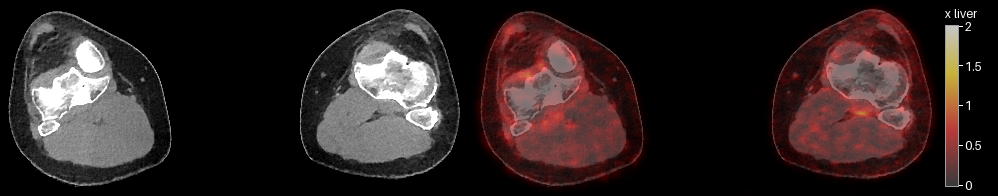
FDG PET/CT, axial slice; left: CT; right: fused PET/CT.
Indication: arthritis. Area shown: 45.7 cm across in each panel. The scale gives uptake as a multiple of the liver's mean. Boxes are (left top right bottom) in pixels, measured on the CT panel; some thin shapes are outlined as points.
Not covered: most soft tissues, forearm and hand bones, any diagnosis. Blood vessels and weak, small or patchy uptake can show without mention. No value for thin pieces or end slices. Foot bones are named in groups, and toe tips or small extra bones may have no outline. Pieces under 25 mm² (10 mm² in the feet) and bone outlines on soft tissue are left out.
At or near the knees.
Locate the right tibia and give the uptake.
At (31 64 108 119); mean uptake 0.2 times the liver's.
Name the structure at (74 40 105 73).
Right femur, mean uptake 0.2 times the liver's.
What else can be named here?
Right fibula: (37 120 59 136); mean uptake 0.3 times the liver's
Left tibia: (355 46 437 108); mean uptake 0.1 times the liver's
Left fibula: (407 106 439 128); mean uptake 0.2 times the liver's